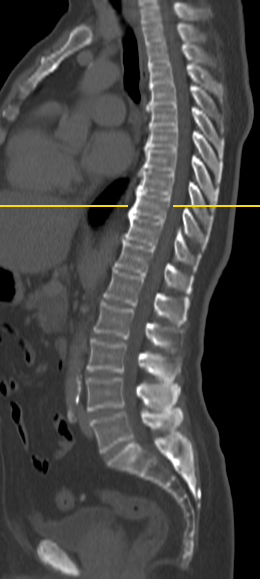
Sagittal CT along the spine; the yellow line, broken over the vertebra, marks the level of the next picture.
Level: T10.
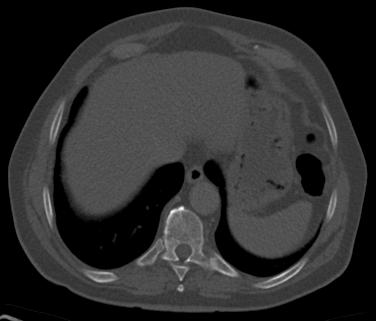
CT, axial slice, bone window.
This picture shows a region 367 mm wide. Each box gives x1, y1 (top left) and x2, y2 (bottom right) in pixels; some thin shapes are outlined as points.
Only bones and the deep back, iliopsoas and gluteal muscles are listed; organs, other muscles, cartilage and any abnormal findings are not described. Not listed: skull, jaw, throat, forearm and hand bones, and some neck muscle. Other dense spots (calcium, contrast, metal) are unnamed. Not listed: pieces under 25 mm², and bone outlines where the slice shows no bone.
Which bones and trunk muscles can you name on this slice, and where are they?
| Structure | Location |
|---|---|
| part of T8 | x1=177 y1=284 x2=182 y2=291 |
| part of T9 | x1=169 y1=263 x2=188 y2=280 |
| T10 vertebra | x1=162 y1=207 x2=210 y2=269 |
| left 7th rib | x1=322 y1=104 x2=336 y2=148 |
| left 8th rib | x1=326 y1=190 x2=335 y2=222 |
| left 9th rib | outline 305,260 301,268 284,282 268,288 254,286 254,284 281,275 |
| left 10th rib | x1=207 y1=254 x2=236 y2=276 |
| right 7th rib | x1=49 y1=103 x2=62 y2=143 |
| right 8th rib | x1=43 y1=187 x2=51 y2=228 |
| right 9th rib | x1=85 y1=270 x2=118 y2=282 |
| right 10th rib | x1=137 y1=240 x2=163 y2=265 |
| left deep back muscles | x1=186 y1=270 x2=235 y2=294 |
| right deep back muscles | x1=128 y1=266 x2=175 y2=289 |